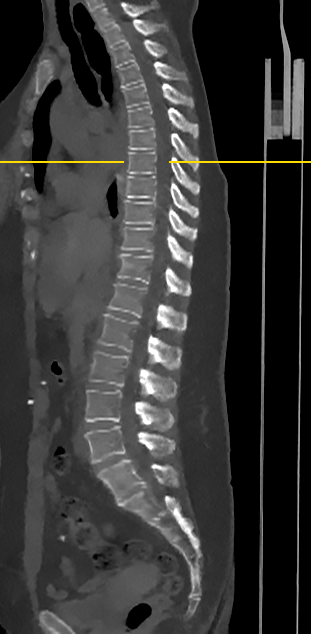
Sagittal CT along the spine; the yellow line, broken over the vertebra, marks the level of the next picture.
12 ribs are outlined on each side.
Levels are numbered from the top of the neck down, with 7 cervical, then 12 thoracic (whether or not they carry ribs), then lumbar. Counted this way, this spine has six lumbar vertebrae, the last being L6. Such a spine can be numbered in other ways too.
The slice is at T8.
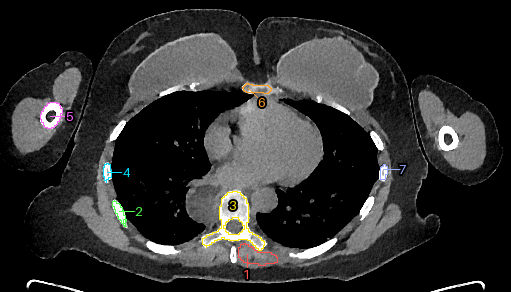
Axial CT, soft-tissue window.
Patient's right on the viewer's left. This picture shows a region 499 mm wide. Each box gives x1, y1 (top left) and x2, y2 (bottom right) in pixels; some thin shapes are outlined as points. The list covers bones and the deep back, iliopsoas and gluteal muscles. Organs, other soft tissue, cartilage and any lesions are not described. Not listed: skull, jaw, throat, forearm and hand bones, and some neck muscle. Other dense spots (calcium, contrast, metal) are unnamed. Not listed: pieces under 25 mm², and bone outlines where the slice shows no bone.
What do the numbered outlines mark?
1: left deep back muscles
2: right 7th rib
3: T8 vertebra
4: right 6th rib
5: right humerus
6: sternum
7: left 6th rib
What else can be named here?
Part of T7: x1=230 y1=249 x2=235 y2=262
Left 4th rib: x1=332 y1=104 x2=348 y2=112
Left 5th rib: x1=371 y1=130 x2=382 y2=149
Left 7th rib: x1=360 y1=197 x2=373 y2=219
Left 8th rib: outline 334,238 336,238 336,242 316,256 298,257 290,254 311,249
Right 4th rib: x1=160 y1=86 x2=179 y2=96
Right 5th rib: x1=111 y1=121 x2=125 y2=139
Right 8th rib: x1=145 y1=241 x2=180 y2=253
Left humerus: x1=439 y1=126 x2=458 y2=150
Right deep back muscles: x1=189 y1=243 x2=228 y2=262